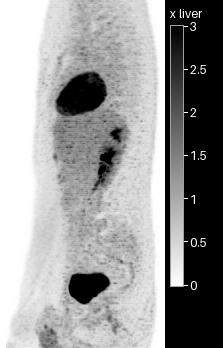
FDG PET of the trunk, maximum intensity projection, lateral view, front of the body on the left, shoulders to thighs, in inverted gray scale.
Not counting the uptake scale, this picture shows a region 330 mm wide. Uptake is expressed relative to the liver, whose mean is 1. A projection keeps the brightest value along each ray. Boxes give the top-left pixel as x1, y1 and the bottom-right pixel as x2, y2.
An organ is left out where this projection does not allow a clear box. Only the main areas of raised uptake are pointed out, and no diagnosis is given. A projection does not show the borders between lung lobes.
From top to bottom:
Heart: x1=53 y1=57 x2=113 y2=120; peak over 3 x liver, where the scale ends
Urinary bladder: x1=67 y1=272 x2=110 y2=305; peak over 3 x liver, where the scale ends
Kidney region: x1=90 y1=118 x2=128 y2=189; peak over 3 x liver, where the scale ends